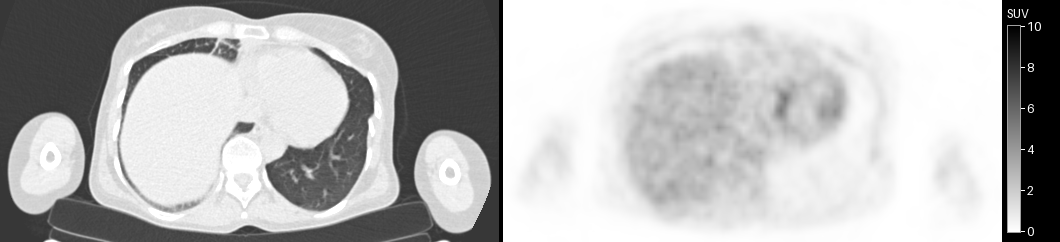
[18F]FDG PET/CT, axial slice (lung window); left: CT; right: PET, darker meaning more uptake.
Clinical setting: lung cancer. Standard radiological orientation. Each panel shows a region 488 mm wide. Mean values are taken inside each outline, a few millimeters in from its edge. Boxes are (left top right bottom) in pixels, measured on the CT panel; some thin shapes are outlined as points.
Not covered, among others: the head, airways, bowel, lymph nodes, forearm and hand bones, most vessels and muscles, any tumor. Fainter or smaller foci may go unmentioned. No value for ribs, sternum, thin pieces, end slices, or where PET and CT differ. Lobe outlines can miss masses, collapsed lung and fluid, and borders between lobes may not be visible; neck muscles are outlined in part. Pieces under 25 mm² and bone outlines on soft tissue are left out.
Lower chest and upper abdomen.
Structures:
Liver: (120 54 243 204); mean SUV 2.6
Lower lobe of the left lung: (265 119 367 210); mean SUV 0.6
Lower lobe of the right lung: outline 145,56 161,59 141,74 130,92 122,116 122,103 131,66 and (230 122 253 136) and (159 200 198 210) and (120 165 136 190)
Middle lobe of the right lung: (150 37 240 61)
Upper lobe of the left lung: outline 313,48 357,69 369,80 373,96 373,111 369,118 344,122 350,107 347,86 341,74 326,59 316,55 311,50; mean SUV 0.4
Heart muscle: outline 328,74 346,86 349,94 346,116 335,133 324,141 313,145 297,144 277,124 274,106 299,83; mean SUV 2.3
Right atrium: (247 80 272 105)
Left ventricle: (281 82 341 136); mean SUV 2.5
Right ventricle: (256 51 329 104); mean SUV 1.9
Aorta: (261 134 284 159); mean SUV 1.5
IVC: (234 97 261 121); mean SUV 2.0
Left paraspinal muscles: (250 194 295 219); mean SUV 1.0
Right paraspinal muscles: (197 196 240 221); mean SUV 1.2
Left humerus: (439 158 459 184); mean SUV 0.9
Right humerus: (40 142 60 169); mean SUV 1.1
Sternum: (237 26 267 38)
Vertebrae (parts of two levels): (224 137 260 189) and (229 189 257 206); mean SUV 2.4
Right ribs: (148 42 169 51) and (124 60 132 73) and (117 88 124 105) and (113 120 119 139) and (114 157 124 182) and (148 208 181 219)
Left ribs: (331 51 349 64) and (368 72 375 88) and (374 102 380 116) and (370 119 373 135) and (365 148 370 168) and (263 173 267 184) and (316 200 346 216)